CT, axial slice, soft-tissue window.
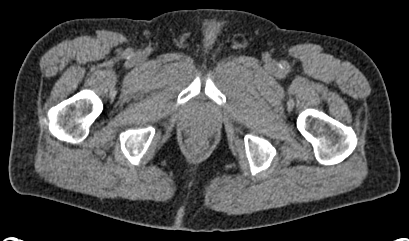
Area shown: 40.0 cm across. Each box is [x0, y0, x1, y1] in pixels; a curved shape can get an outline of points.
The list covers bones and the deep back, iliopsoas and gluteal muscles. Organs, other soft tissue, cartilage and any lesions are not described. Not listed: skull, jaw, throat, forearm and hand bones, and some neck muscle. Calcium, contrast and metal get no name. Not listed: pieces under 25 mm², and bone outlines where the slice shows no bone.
Pelvis.
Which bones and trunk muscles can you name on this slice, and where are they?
Left ischium at [244, 135, 275, 174]. Left pubic body: [205, 78, 224, 106]. Right ischium at [120, 127, 153, 163]. Right pubic body at [176, 77, 200, 105]. Left femur: [297, 108, 356, 165]. The right femur is at [46, 90, 102, 142]. Left gluteus maximus: [208, 161, 363, 211]. The right gluteus maximus is at [39, 144, 170, 199]. The left iliopsoas is at [291, 78, 317, 105]. The right iliopsoas is at [88, 67, 113, 91].